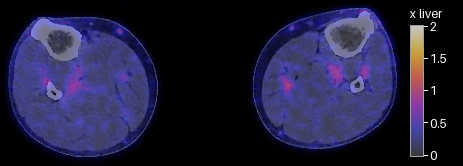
18F-FDG PET/CT, axial view; fused image.
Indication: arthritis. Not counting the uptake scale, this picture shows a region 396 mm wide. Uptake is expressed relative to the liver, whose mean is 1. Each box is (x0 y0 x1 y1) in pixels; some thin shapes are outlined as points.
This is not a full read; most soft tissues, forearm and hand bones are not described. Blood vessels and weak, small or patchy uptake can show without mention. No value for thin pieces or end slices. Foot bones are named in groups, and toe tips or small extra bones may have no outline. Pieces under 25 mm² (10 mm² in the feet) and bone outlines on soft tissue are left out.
The slice passes through the lower legs.
Anatomy and uptake:
- Left fibula: (351 76 364 92)
- Right fibula: (47 82 61 100)
- Left tibia: (325 12 375 57); mean uptake 0.1 times the liver's
- Right tibia: (32 18 81 60); mean uptake 0.1 times the liver's